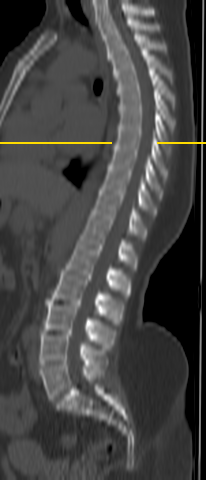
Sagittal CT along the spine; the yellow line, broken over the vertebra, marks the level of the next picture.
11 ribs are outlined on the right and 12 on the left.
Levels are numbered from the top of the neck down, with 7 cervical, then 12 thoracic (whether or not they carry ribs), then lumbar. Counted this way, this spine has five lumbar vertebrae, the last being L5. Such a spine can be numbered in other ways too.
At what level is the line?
The slice is at T8.
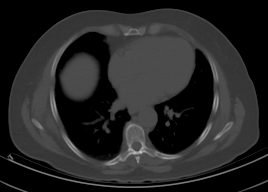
Axial CT, bone window.
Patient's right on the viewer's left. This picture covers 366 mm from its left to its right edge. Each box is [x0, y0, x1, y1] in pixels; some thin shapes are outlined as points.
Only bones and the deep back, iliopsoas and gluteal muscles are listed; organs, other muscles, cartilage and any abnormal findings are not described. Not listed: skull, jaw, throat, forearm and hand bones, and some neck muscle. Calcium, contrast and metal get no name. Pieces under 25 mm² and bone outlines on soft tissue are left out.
Part of T7 at [135, 156, 139, 161]. The T8 vertebra is at [121, 124, 154, 161]. The left rib 5 is at [208, 55, 217, 82]. The left rib 6 is at [213, 95, 218, 112]. Left rib 7: [197, 124, 210, 145]. The left rib 8 is at [152, 150, 182, 158]. Right rib 5 at [51, 39, 71, 76]. The right rib 6 is at [50, 93, 57, 120]. Right rib 7: [62, 134, 85, 159]. Right rib 8 at [103, 154, 122, 165]. The sternum is at [125, 28, 143, 35]. Left scapula at [215, 122, 232, 139]. The right scapula is at [34, 121, 41, 128]. The left paraspinal muscles are at [140, 155, 160, 166]. The right paraspinal muscles are at [118, 157, 135, 168].